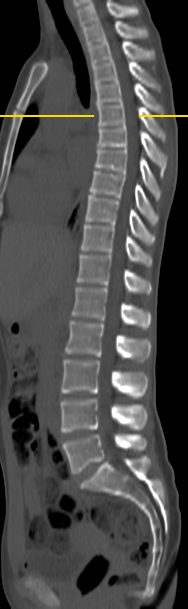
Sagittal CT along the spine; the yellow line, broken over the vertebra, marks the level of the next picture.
The slice is at T6.
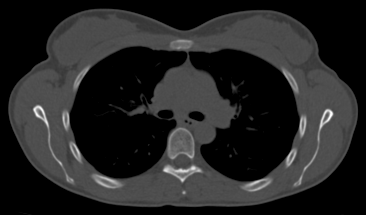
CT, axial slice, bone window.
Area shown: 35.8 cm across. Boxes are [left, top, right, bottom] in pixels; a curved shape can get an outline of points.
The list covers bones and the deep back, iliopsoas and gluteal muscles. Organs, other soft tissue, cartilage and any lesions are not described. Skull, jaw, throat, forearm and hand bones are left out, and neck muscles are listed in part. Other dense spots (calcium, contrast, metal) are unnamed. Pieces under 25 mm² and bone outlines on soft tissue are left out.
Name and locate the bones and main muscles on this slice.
T6 vertebra: [168, 128, 193, 159] and [163, 165, 208, 181]. The left 3rd rib is at [283, 71, 298, 93]. The left 4th rib is at [299, 115, 305, 137]. The left 5th rib is at [285, 149, 296, 167]. Left 6th rib at [240, 178, 270, 191]. Right 3rd rib: [74, 68, 87, 90]. Right 4th rib: [63, 111, 68, 130]. Right 5th rib: [69, 141, 81, 162]. The right 6th rib is at [92, 175, 122, 187]. The sternum is at [171, 39, 193, 49]. Left scapula: outline 327,108 333,114 321,128 316,155 304,171 300,183 296,185 295,182 303,168 315,152 319,122. The right scapula is at outline 37,104 43,108 49,124 51,148 72,179 71,182 67,180 63,169 51,153 47,128 33,111 33,107. Left deep back muscles at [188, 175, 219, 196]. Right deep back muscles at [146, 175, 179, 196].